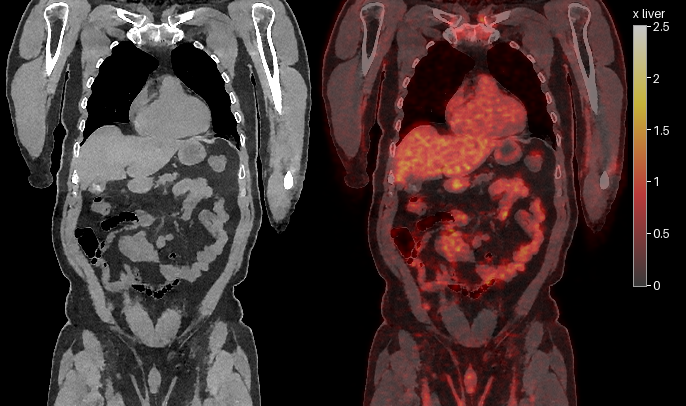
18F-FDG PET/CT, coronal slice; left: CT; right: fused PET/CT.
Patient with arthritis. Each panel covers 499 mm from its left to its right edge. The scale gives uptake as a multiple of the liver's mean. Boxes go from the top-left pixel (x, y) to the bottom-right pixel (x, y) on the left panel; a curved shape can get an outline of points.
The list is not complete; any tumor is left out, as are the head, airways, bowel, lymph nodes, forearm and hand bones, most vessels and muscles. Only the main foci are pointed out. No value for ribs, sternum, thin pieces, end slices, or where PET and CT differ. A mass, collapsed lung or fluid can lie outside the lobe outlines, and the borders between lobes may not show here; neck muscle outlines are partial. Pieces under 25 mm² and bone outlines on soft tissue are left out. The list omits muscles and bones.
The plane lies in the front part of the trunk.
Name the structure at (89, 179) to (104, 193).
Gallbladder, about 0.2 x liver.
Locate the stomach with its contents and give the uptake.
At (178, 137) to (205, 164) and (127, 176) to (153, 191); about 0.6 x liver.
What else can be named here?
Lower lobe of the left lung: (217, 132) to (238, 139)
Left ventricle: (180, 100) to (206, 131); about 0.8 x liver
Upper lobe of the right lung: (93, 41) to (157, 86); about 0.2 x liver
Lower lobe of the right lung: outline (107, 120) (113, 121) (112, 123) (97, 125) (90, 131) (87, 136) (84, 137) (84, 139) (83, 132) (85, 126) (97, 124) (98, 122)
Pulmonary artery: (164, 76) to (178, 83)
Pancreas: (156, 172) to (177, 185); about 0.3 x liver
Middle lobe of the right lung: (85, 82) to (140, 125); about 0.2 x liver
Right ventricle: (141, 80) to (184, 139); about 0.9 x liver
Heart muscle: (171, 95) to (212, 135); about 0.8 x liver
Right atrium: (129, 89) to (146, 129); about 0.8 x liver
Upper lobe of the left lung: (171, 44) to (237, 135); about 0.1 x liver
Liver: (77, 125) to (187, 189); here 1.0 times the whole liver's mean